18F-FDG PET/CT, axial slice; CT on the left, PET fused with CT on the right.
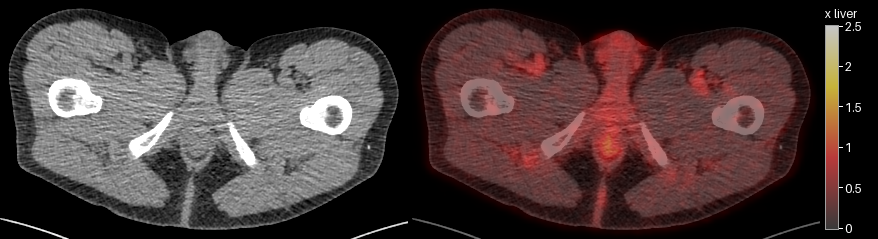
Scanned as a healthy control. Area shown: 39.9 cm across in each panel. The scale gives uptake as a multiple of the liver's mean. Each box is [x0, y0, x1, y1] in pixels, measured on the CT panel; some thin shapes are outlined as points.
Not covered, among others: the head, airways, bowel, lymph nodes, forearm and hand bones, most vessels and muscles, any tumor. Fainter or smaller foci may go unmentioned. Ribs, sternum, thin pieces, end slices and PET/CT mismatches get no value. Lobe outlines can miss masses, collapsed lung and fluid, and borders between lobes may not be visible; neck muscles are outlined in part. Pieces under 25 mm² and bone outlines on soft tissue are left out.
Pelvic level.
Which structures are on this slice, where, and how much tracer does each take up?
Left gluteus maximus, [216, 145, 355, 213], mean uptake 0.3 times the liver's. Right gluteus maximus, [36, 125, 166, 204], mean uptake 0.3 times the liver's. The left inferior pubic (ischiopubic) ramus and ischium are at outline 229,120 254,154 254,166 249,166 236,150 226,124. Right inferior pubic (ischiopubic) ramus and ischium outline 170,111 171,119 154,144 135,158 129,149 130,140 152,130: mean uptake 0.4 times the liver's. Left femur, [300, 95, 351, 134], mean uptake 0.3 times the liver's. Right femur [48, 78, 101, 117]: mean uptake 0.3 times the liver's.